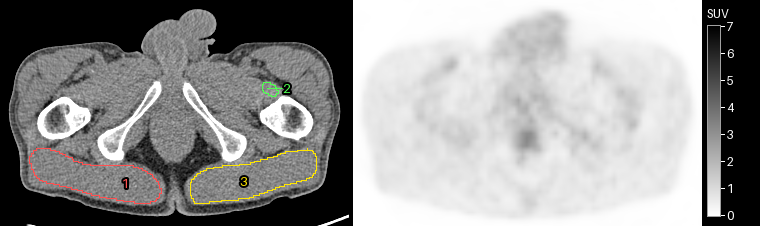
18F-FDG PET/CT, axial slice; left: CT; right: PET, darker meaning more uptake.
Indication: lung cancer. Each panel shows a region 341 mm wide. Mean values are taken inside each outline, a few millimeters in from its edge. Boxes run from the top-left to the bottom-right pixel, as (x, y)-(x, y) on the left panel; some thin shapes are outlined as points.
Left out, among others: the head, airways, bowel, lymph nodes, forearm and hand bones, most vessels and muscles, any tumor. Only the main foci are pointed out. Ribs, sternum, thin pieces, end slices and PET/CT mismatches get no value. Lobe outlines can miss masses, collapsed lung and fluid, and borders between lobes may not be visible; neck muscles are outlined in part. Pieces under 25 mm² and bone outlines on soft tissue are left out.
Pelvic level.
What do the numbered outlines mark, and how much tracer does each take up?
1: right gluteus maximus, SUVmean about 0.7
2: left iliopsoas
3: left gluteus maximus, SUVmean about 0.7
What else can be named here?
Right iliopsoas: (74, 88)-(79, 93)
Left inferior pubic (ischiopubic) ramus and ischium: outline (184, 83) (193, 86) (218, 123) (245, 138) (245, 149) (236, 160) (223, 157) (220, 139) (187, 102); SUVmean about 1.4
Right inferior pubic (ischiopubic) ramus and ischium: outline (157, 81) (160, 91) (156, 99) (123, 136) (122, 157) (119, 160) (105, 157) (98, 148) (100, 135) (125, 123) (143, 102) (149, 87); SUVmean about 1.3
Left femur: (260, 96)-(312, 139); SUVmean about 0.9
Right femur: (37, 97)-(89, 139); SUVmean about 0.9